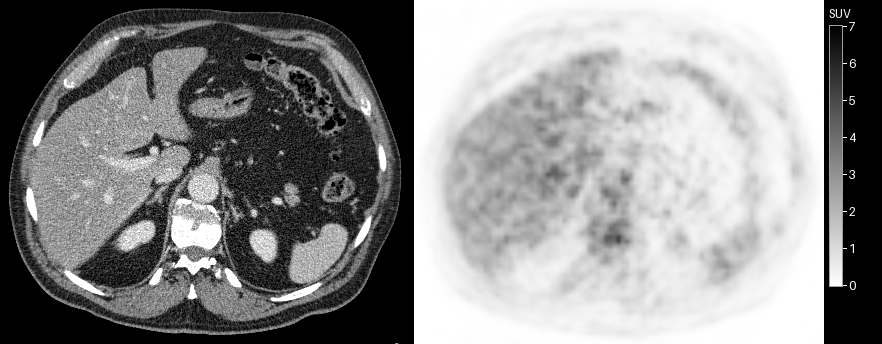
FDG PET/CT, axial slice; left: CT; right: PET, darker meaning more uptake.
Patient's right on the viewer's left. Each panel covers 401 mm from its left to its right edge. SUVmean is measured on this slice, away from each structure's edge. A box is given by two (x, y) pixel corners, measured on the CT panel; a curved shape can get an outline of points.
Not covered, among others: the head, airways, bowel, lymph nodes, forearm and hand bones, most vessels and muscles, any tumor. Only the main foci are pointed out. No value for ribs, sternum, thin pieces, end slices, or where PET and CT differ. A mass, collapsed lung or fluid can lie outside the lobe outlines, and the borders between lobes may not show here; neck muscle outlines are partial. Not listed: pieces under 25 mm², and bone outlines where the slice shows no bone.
Abdominal level.
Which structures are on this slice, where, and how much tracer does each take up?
Anatomy and uptake:
- Left adrenal gland: (230, 206)-(242, 220)
- Right adrenal gland: (146, 184)-(166, 203)
- Left kidney: (250, 229)-(276, 262)
- Right kidney: (116, 220)-(154, 250)
- Liver: (30, 47)-(206, 268); SUVmean 2.4
- Pancreas: (286, 184)-(299, 203)
- Spleen: (289, 223)-(346, 282); SUVmean 1.9, below the liver
- Stomach: (190, 84)-(256, 117); SUVmean 1.6, below the liver
- Aorta: (187, 174)-(219, 202); SUVmean 2.6, similar to the liver
- Inferior vena cava: (155, 166)-(182, 182); SUVmean 2.3, similar to the liver
- Portal and splenic vein: (106, 146)-(157, 171) and (272, 197)-(283, 205)
- Left deep back muscles: (198, 274)-(262, 316); SUVmean 0.8
- Right deep back muscles: (120, 272)-(186, 313); SUVmean 0.7
- Vertebrae (parts of two levels): (171, 217)-(220, 248) and (175, 256)-(215, 273) and (216, 269)-(220, 276) and (188, 285)-(195, 298); SUVmean 3.2
- Right ribs: (33, 121)-(43, 145) and (27, 188)-(35, 219) and (150, 268)-(162, 284) and (66, 271)-(103, 294)
- Left ribs: (357, 97)-(369, 114) and (380, 146)-(385, 170) and (355, 217)-(369, 245) and (224, 268)-(240, 286) and (272, 283)-(319, 300)